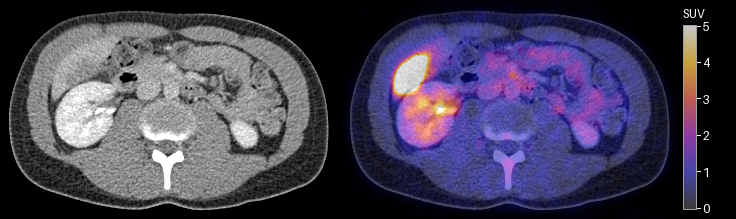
FDG PET/CT, axial slice; CT on the left, PET fused with CT on the right.
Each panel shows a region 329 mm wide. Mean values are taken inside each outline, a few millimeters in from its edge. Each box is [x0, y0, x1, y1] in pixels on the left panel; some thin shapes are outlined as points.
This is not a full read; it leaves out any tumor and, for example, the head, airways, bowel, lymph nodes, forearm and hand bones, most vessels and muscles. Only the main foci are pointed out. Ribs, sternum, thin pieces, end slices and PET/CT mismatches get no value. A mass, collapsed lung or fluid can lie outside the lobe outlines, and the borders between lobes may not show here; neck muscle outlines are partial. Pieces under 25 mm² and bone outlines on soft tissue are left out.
Abdominal level.
Left kidney at [230, 122, 257, 147]. Right kidney [55, 82, 112, 147]: SUVmean 2.5. Liver outline 103,37 115,37 117,41 92,75 82,78 87,59 84,54 75,54 56,68 72,49 and [52, 76, 61, 99]: SUVmean 1.4. Pancreas: [144, 57, 162, 70]. Aorta at [163, 82, 178, 98]. Inferior vena cava [136, 79, 160, 99]: SUVmean 1.7. Left deep back muscles, [173, 156, 245, 196], SUVmean 0.7. The right deep back muscles are at [86, 157, 162, 196], SUVmean 0.7. Left psoas, [195, 103, 229, 150], SUVmean 0.9. Right psoas [107, 100, 140, 145]: SUVmean 0.9. Vertebra: [158, 134, 175, 139] and outline 155,151 163,154 167,159 173,154 182,154 182,159 173,162 169,169 169,187 164,187 166,180 163,165 153,159.
Increased uptake in or close to the right kidney lies at [93, 103, 105, 114]; peak above SUV 5, the top of the scale.
Further areas of uptake in the abdomen or pelvis: [53, 55, 87, 94]; peak above SUV 5, the top of the scale.